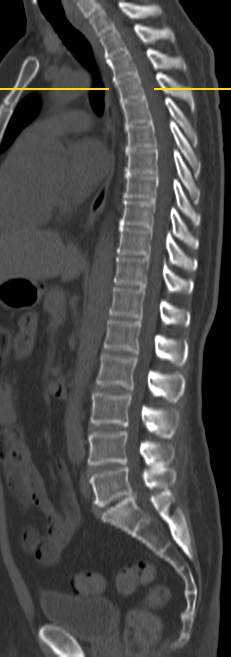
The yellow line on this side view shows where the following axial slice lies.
The line runs through the body of T4.
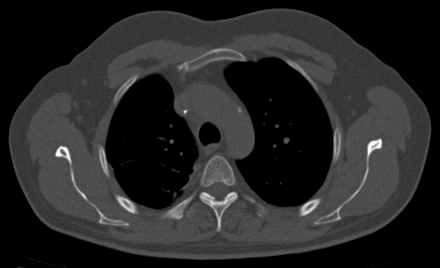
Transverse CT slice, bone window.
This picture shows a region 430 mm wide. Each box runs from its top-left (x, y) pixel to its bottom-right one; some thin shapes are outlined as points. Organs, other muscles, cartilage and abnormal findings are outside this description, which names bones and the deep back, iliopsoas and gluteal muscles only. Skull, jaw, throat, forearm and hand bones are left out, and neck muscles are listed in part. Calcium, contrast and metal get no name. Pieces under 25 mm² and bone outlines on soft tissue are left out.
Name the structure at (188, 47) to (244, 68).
Sternum.
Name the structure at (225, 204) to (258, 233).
Left deep back muscles.
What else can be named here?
Right scapula: outline (59, 146) (68, 149) (75, 183) (87, 199) (106, 217) (121, 220) (127, 225) (99, 221) (96, 209) (76, 190) (68, 162) (55, 155)
Left scapula: outline (375, 139) (380, 139) (382, 145) (371, 153) (368, 172) (360, 189) (341, 207) (338, 219) (316, 223) (319, 218) (335, 210) (358, 188) (366, 169) (367, 144)
Right 5th rib: (166, 196) to (192, 218)
Right 3rd rib: (99, 147) to (108, 177)
Right 4th rib: (117, 195) to (138, 213)
Right deep back muscles: (180, 206) to (213, 231)
Left 3rd rib: (333, 129) to (339, 162)
Right 2nd rib: (114, 77) to (136, 103)
Left 4th rib: (299, 200) to (319, 214)
Part of T5: (200, 192) to (213, 197) and (226, 192) to (235, 196)
Left 2nd rib: (286, 60) to (316, 89)
T4 vertebra: (202, 155) to (235, 186) and outline (236, 194) (236, 199) (222, 212) (219, 230) (217, 230) (219, 223) (216, 212) (212, 206) (200, 199) (200, 195) (219, 201)
Left 5th rib: (259, 206) to (264, 214)